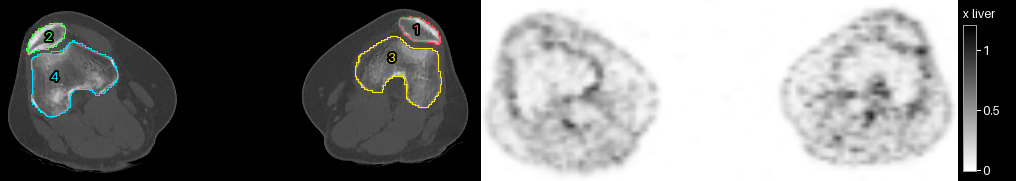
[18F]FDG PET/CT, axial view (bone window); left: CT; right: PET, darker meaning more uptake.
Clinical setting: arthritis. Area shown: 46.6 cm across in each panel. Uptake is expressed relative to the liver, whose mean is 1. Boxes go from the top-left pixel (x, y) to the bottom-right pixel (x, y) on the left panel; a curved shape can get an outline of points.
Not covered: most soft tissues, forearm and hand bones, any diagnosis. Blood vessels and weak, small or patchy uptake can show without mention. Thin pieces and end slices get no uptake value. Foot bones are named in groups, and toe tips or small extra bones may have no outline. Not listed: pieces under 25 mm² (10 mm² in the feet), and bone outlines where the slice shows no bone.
Level of the knees.
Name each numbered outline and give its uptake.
1: left kneecap, about 0.2 x liver
2: right kneecap, about 0.2 x liver
3: left femur, about 0.1 x liver
4: right femur, about 0.1 x liver